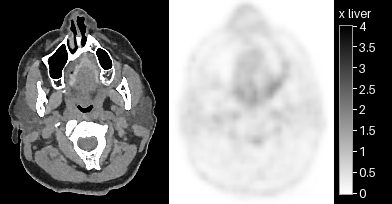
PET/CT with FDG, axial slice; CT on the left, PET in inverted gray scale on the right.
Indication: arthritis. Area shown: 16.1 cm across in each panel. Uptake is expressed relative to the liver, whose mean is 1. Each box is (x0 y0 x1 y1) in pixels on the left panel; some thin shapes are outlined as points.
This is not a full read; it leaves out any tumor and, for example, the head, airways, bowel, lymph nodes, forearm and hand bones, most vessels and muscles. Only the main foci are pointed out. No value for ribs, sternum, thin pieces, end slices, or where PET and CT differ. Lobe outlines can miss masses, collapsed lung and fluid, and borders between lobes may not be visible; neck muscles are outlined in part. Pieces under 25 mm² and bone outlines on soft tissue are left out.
Level of the upper cervical spine.
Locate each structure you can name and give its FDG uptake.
Cervical vertebrae (parts of two levels), (66 120 75 133) and (69 122 107 169), mean uptake 0.4 times the liver's.
A focus of increased uptake lies at the level of the upper neck, left of the midline, in front of the spine, at (99 83 110 94); peak uptake 1.6 times the liver's mean.